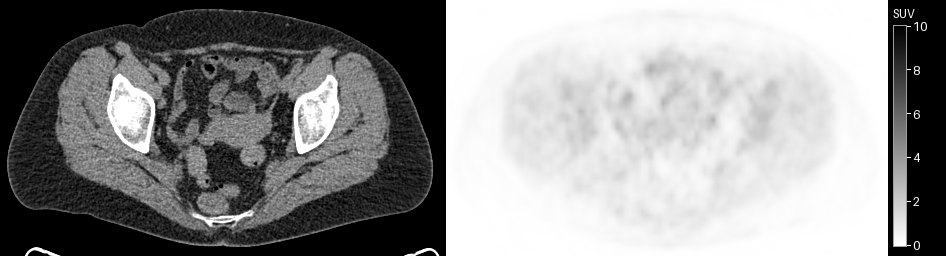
FDG PET/CT, transverse slice; left: CT; right: PET, darker meaning more uptake.
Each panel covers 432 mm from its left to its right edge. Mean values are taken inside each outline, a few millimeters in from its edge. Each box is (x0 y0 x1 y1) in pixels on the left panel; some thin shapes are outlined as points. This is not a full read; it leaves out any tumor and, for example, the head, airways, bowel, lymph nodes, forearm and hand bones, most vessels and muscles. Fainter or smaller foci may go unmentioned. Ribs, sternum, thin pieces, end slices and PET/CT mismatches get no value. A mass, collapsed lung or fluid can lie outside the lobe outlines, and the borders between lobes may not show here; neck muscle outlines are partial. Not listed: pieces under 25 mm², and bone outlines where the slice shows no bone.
The slice passes through the pelvis.
The left external iliac artery is at (291 64 299 75). Right external iliac or femoral artery: (149 63 158 73). The left external iliac vein is at (280 73 292 92). The right external iliac or femoral vein is at (158 70 169 86). The left gluteus maximus is at outline 373,149 378,152 377,166 368,177 324,192 275,220 258,217 272,196 315,165, SUVmean 0.8. Right gluteus maximus, outline 61,129 82,144 132,165 163,185 188,210 197,225 182,225 131,195 73,168 62,151, SUVmean 0.8. Left gluteus medius (321 64 385 157): SUVmean 1.1. Right gluteus medius, (59 59 98 144), SUVmean 1.0. Left gluteus minimus outline 341,79 354,101 354,120 342,137 324,146 341,112: SUVmean 1.3. Right gluteus minimus outline 104,65 104,111 117,140 99,126 85,101 93,76: SUVmean 1.1. Left iliopsoas, (290 52 331 94), SUVmean 1.0. The right iliopsoas is at (121 52 157 94), SUVmean 1.0. Left ilium and acetabulum, (293 75 338 152), SUVmean 1.8. The right ilium and acetabulum are at (107 73 154 152), SUVmean 1.7. The sacrum is at (193 210 251 225).